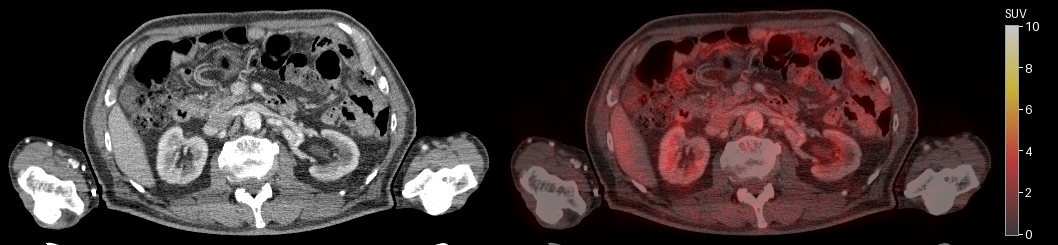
FDG PET/CT, transverse slice; left: CT; right: fused PET/CT.
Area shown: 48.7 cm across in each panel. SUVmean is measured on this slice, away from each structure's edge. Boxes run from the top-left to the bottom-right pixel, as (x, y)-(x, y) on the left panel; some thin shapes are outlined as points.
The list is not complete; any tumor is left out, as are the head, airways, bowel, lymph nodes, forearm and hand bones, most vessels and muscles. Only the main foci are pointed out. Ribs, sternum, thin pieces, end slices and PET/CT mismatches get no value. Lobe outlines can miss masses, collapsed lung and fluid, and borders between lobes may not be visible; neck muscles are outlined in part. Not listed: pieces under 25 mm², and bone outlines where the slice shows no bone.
The slice passes through the abdomen.
| Structure | Location | Uptake |
|---|---|---|
| gallbladder | (119, 88)-(134, 108) | - |
| left kidney | (309, 129)-(359, 179) | mean SUV 1.7 |
| right kidney | (156, 126)-(208, 184) | mean SUV 2.6 |
| liver | (109, 105)-(154, 187) | mean SUV 1.8 |
| pancreas | (196, 91)-(240, 116) | mean SUV 1.9 |
| stomach with its contents | (267, 35)-(286, 50) and (220, 60)-(231, 67) | - |
| aorta | (243, 111)-(260, 128) | mean SUV 2.3 |
| IVC | (207, 112)-(229, 130) | mean SUV 2.3 |
| left paraspinal muscles | (264, 191)-(334, 224) | mean SUV 1.1 |
| right paraspinal muscles | (173, 200)-(252, 224) | mean SUV 1.2 |
| left psoas muscle | (278, 148)-(294, 181) | mean SUV 0.8 |
| right psoas muscle | (210, 157)-(223, 190) | mean SUV 1.0 |
| left humerus | (404, 164)-(475, 197) | mean SUV 0.4 |
| right humerus | (19, 166)-(82, 213) | mean SUV 0.4 |
| vertebrae (parts of two levels) | (218, 137)-(277, 175) and (263, 183)-(271, 196) and (236, 189)-(243, 199) and (241, 191)-(266, 227) | mean SUV 1.7 |
| right ribs | (106, 89)-(114, 105) and (106, 132)-(111, 148) and (130, 180)-(143, 191) | - |
| left ribs | (380, 77)-(388, 91) and (392, 114)-(396, 130) and (366, 169)-(376, 184) | - |